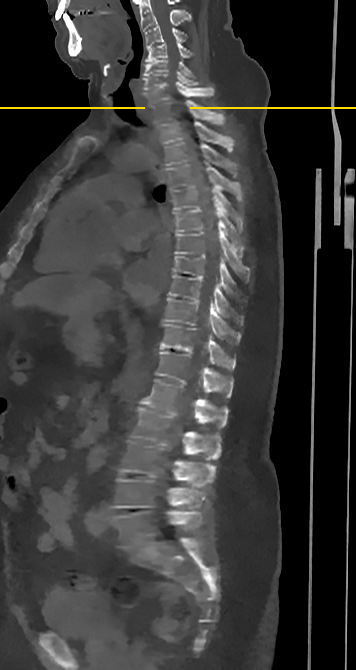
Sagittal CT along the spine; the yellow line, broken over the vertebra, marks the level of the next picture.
The slice is at T1.
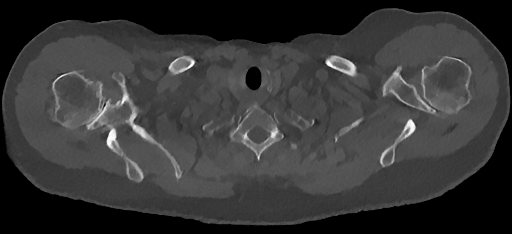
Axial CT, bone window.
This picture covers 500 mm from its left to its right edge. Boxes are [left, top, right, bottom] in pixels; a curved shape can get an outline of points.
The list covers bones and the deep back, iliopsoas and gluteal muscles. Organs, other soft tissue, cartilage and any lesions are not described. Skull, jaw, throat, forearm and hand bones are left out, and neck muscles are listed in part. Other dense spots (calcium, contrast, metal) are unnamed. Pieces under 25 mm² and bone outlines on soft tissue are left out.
T1 vertebra: [233, 107, 283, 162]. The part of T2 is at [288, 143, 297, 151]. The left 1st rib is at [274, 112, 313, 128]. The right 1st rib is at [203, 121, 219, 134]. The left clavicle is at [322, 54, 357, 76]. Right clavicle at [169, 54, 198, 74]. Left humerus at [421, 55, 472, 113]. Right humerus: [52, 71, 105, 128]. Left scapula: outline 401,63 406,63 404,80 417,86 421,96 440,110 438,116 423,111 416,113 406,103 382,96 382,84 and outline 413,115 415,131 395,146 392,165 379,165 382,152 394,142 404,128 407,118 and [345, 124, 354, 131]. The right scapula is at outline 126,94 134,107 132,126 160,144 174,158 180,170 178,179 173,177 172,166 163,152 138,139 129,129 121,128 120,145 143,172 142,182 130,180 126,161 107,146 107,133 100,128 89,131 83,128 98,114 104,100 109,98 115,103 and [113, 74, 122, 82]. The left deep back muscles are at [264, 145, 297, 174]. Right deep back muscles at [218, 145, 253, 172].